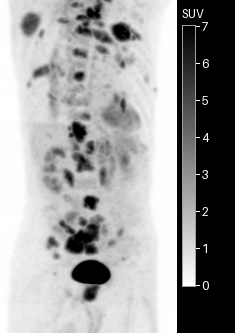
FDG PET maximum intensity projection (MIP), right anterior oblique view, rotated 45°, from the shoulders to the upper thighs; darker means more uptake.
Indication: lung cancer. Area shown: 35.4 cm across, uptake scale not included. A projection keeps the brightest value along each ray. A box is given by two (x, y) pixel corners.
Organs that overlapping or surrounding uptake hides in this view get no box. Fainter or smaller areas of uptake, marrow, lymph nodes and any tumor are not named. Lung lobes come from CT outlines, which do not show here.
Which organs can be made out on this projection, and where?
| Structure | Location | Uptake |
|---|---|---|
| heart | (82, 74)-(143, 135) | peak SUV 4.4 in this picture |
| right kidney | (34, 139)-(77, 203) | peak SUV 6.8 in this picture |
| left kidney | (89, 131)-(123, 198) | peak SUV 5.6 in this picture |
| urinary bladder | (68, 259)-(114, 302) | peak above SUV 7, the top of the scale |
An area of increased uptake lies over the sacrum, covering (58, 220)-(100, 254); peak above SUV 7, the top of the scale. Focal uptake over the spine, at (83, 194)-(100, 210): peak above SUV 7, the top of the scale. A focus of increased uptake lies over the left deep back muscles, at (68, 120)-(87, 143); peak above SUV 7, the top of the scale. An area of increased uptake lies in the chest, near the midline, covering (70, 0)-(105, 39); peak above SUV 7, the top of the scale. Focal uptake over the sternum, at (110, 22)-(131, 42): peak above SUV 7, the top of the scale. Focal uptake over the spine, at (72, 70)-(85, 81): peak above SUV 7, the top of the scale.
Further areas of uptake project over the abdomen or pelvis at (88, 259)-(99, 262); peak above SUV 7, the top of the scale.